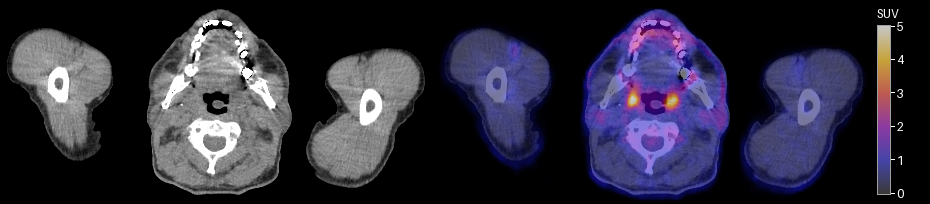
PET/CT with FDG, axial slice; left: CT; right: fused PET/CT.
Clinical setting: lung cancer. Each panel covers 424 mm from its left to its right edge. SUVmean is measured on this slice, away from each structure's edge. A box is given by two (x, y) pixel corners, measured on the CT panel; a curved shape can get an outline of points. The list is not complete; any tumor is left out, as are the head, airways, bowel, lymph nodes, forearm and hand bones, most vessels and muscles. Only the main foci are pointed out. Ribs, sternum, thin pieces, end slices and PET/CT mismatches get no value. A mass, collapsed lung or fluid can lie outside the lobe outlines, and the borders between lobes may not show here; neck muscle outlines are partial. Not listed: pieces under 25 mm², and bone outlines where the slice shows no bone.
Level of the upper cervical spine.
[{"structure": "left humerus", "location": "(360, 88)-(381, 124)", "uptake": "SUVmean 0.6"}, {"structure": "right humerus", "location": "(48, 66)-(68, 101)", "uptake": "SUVmean 0.5"}, {"structure": "cervical vertebra", "location": "(191, 119)-(240, 173)", "uptake": "SUVmean 1.4"}]
There is a focus of increased uptake at the level of the upper neck, right of the midline, in front of the spine (peak above SUV 5, the top of the scale), at (189, 87)-(201, 107). A focus of increased uptake lies at the level of the upper neck, left of the midline, in front of the spine, at (226, 92)-(240, 109); peak SUV 4.7 in this picture.